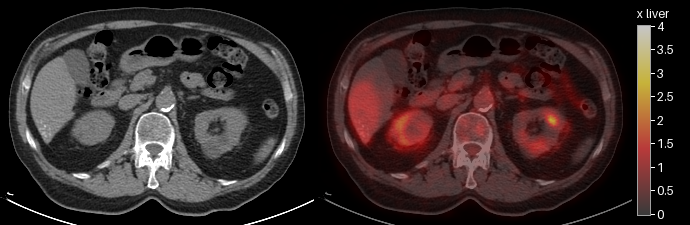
18F-FDG PET/CT, axial slice; left: CT; right: fused PET/CT.
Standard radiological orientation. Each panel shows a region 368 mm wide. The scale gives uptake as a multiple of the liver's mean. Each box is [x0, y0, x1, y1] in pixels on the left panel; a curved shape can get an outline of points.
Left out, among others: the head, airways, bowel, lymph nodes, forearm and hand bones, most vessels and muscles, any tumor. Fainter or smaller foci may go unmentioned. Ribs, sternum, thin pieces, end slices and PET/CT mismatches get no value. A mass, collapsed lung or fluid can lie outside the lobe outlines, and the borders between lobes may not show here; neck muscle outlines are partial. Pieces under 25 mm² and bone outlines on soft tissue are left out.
Abdominal level.
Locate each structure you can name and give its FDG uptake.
Outlined structures:
Left adrenal gland: [188, 95, 198, 99]
Gallbladder: [64, 49, 88, 84]; mean uptake 0.3 times the liver's
Left kidney: [194, 108, 246, 156]; mean uptake 1.1 times the liver's
Right kidney: [73, 110, 114, 144]; mean uptake 1.2 times the liver's
Liver: [30, 57, 77, 143]; here 0.9 times the whole liver's mean
Pancreas: [130, 69, 151, 90]; mean uptake 0.6 times the liver's
Spleen: [254, 137, 275, 163]
Stomach: [120, 34, 205, 71]; mean uptake 0.2 times the liver's
Aorta: [156, 91, 175, 109]; mean uptake 0.8 times the liver's
Inferior vena cava: [119, 94, 139, 109]; mean uptake 0.8 times the liver's
Left deep back muscles: [159, 163, 214, 200]; mean uptake 0.3 times the liver's
Right deep back muscles: [89, 163, 145, 195]; mean uptake 0.3 times the liver's
Right psoas: [124, 131, 130, 145]
Vertebrae (parts of two levels): [132, 113, 173, 168] and [141, 157, 164, 188]; mean uptake 0.7 times the liver's
Right ribs: [23, 83, 27, 89] and [26, 131, 34, 148] and [98, 162, 108, 167] and [73, 174, 88, 178]
Left ribs: [276, 141, 284, 155] and [218, 180, 235, 184]
On PET there is increased uptake at [231, 116, 237, 123], in or next to the left kidney (peak uptake 2.7 times the liver's mean).